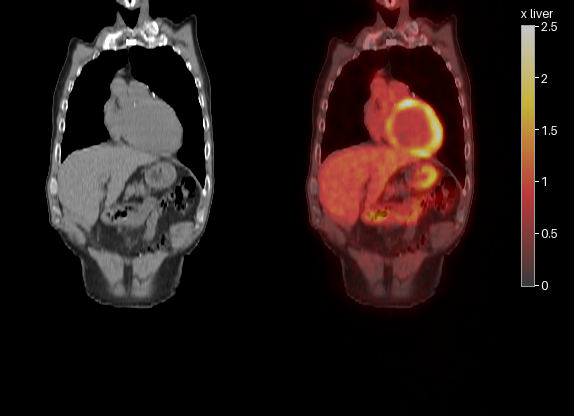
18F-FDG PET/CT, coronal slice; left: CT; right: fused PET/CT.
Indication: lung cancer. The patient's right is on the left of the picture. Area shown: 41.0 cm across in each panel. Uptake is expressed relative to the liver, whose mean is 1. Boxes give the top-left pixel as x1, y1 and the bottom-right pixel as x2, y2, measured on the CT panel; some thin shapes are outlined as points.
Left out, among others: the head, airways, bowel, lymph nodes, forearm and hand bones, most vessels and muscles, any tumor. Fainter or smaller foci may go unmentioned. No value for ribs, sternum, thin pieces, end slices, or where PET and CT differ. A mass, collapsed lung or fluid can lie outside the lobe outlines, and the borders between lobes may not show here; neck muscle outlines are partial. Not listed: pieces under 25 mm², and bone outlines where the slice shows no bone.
The plane lies in the front part of the trunk.
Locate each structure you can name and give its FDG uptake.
Liver, x1=59 y1=147 x2=155 y2=227, mean uptake on this slice 1.0 times the whole liver's mean. Lower lobe of the left lung at x1=179 y1=156 x2=204 y2=184. The lower lobe of the right lung is at x1=79 y1=138 x2=99 y2=146 and x1=62 y1=150 x2=69 y2=159 and x1=72 y1=147 x2=76 y2=149. The middle lobe of the right lung is at x1=62 y1=97 x2=108 y2=149, about 0.1 x liver. Upper lobe of the left lung x1=129 y1=47 x2=203 y2=155: about 0.2 x liver. Upper lobe of the right lung x1=70 y1=50 x2=127 y2=99: about 0.2 x liver. The pancreas is at x1=125 y1=185 x2=145 y2=199. Stomach with its contents, x1=102 y1=194 x2=156 y2=224 and x1=145 y1=163 x2=175 y2=190, about 1.2 x liver. The heart muscle is at outline 149,97 151,100 164,100 165,103 168,103 174,109 177,118 181,122 182,143 176,152 154,152 153,149 142,146 133,137 131,130 132,109 135,108 136,103 140,103 141,100 148,100, about 1.5 x liver. The right atrium is at x1=103 y1=97 x2=119 y2=137, about 0.7 x liver. The left ventricle is at x1=140 y1=106 x2=177 y2=149, about 1.0 x liver. Right ventricle, outline 120,109 127,109 127,112 130,113 132,137 138,144 141,144 142,147 147,147 147,149 129,146 120,137, about 1.1 x liver. Aorta: x1=110 y1=78 x2=127 y2=105. The portal or splenic vein is at x1=103 y1=175 x2=108 y2=180. The right ventricular outflow tract where it becomes the main pulmonary artery is at x1=129 y1=81 x2=148 y2=102, about 0.8 x liver. Left clavicle: x1=145 y1=22 x2=157 y2=37. The sternum is at x1=111 y1=28 x2=151 y2=49. The right ribs are at x1=93 y1=53 x2=97 y2=58 and x1=77 y1=69 x2=80 y2=74 and x1=69 y1=81 x2=72 y2=90 and x1=62 y1=100 x2=66 y2=108 and x1=59 y1=122 x2=64 y2=130 and x1=55 y1=144 x2=60 y2=162. Left ribs at x1=173 y1=47 x2=179 y2=52 and x1=186 y1=63 x2=190 y2=71 and x1=195 y1=78 x2=200 y2=87 and x1=199 y1=97 x2=203 y2=105 and x1=203 y1=119 x2=207 y2=130 and x1=205 y1=144 x2=209 y2=159 and x1=203 y1=175 x2=209 y2=193.